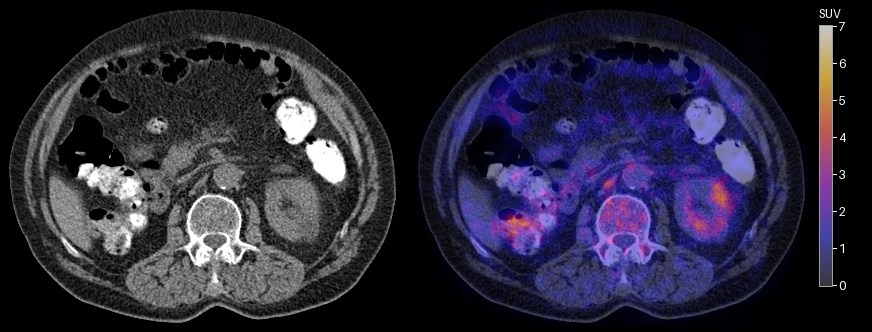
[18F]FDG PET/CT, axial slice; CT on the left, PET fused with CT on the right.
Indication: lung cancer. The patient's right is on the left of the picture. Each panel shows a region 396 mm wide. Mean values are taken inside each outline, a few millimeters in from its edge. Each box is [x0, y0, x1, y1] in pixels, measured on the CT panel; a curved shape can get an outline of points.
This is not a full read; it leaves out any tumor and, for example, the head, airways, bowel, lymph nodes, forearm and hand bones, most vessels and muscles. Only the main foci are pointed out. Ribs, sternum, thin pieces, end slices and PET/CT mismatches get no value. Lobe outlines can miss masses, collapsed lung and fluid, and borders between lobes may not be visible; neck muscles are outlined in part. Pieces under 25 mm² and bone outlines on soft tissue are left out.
Abdomen.
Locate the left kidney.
At [265, 179, 320, 241].
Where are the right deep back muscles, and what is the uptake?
At [130, 257, 209, 304]; SUVmean 0.8.
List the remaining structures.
Portal and splenic vein: [213, 137, 226, 141]
Liver: [50, 175, 90, 250]
Left deep back muscles: [224, 254, 298, 299]; SUVmean 0.8
Right psoas: [168, 209, 183, 244]; SUVmean 1.8
Left rib: [342, 223, 346, 233]
Aorta: [213, 163, 240, 188]; SUVmean 1.7
Inferior vena cava: [176, 174, 189, 182]
Right rib: [62, 237, 76, 253]
Left psoas: [248, 203, 260, 241]
Pancreas: [162, 142, 195, 178] and [202, 128, 209, 136]; SUVmean 1.3
Vertebrae (parts of two levels): [179, 195, 258, 264] and [201, 251, 209, 262] and [222, 251, 230, 262]; SUVmean 2.4
Increased uptake in or close to the left kidney lies at [307, 193, 315, 203]; peak SUV 4.8 in this picture.
There is increased uptake at [101, 219, 118, 225] (peak SUV 4.8 in this picture).